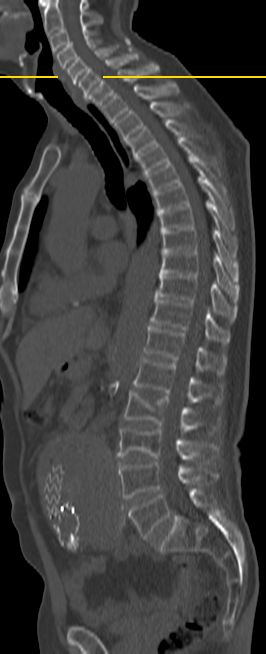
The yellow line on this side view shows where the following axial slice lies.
The slice is at C6.
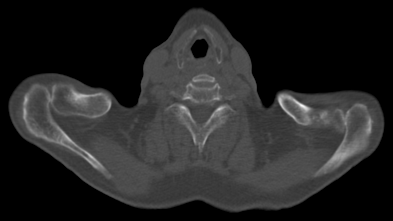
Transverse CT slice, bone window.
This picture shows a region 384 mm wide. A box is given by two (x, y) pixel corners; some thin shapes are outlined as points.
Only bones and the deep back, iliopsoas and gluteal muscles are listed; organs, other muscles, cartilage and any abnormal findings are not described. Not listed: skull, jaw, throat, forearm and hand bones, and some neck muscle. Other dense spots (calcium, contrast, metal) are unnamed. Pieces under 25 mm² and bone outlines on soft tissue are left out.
[{"structure": "part of C5", "location": "(192, 74)-(214, 82)"}, {"structure": "C6", "location": "(171, 82)-(221, 103) and (225, 96)-(233, 100)"}, {"structure": "part of C7", "location": "outline (172, 104) (187, 107) (197, 124) (204, 124) (220, 105) (227, 104) (234, 113) (228, 115) (221, 126) (210, 131) (200, 152) (191, 131) (171, 110) (166, 110)"}, {"structure": "left clavicle", "location": "(278, 94)-(344, 130)"}, {"structure": "right clavicle", "location": "(50, 86)-(110, 117)"}, {"structure": "left scapula", "location": "outline (358, 104) (364, 106) (371, 121) (364, 146) (337, 166) (318, 173) (345, 137) (345, 112)"}, {"structure": "right scapula", "location": "outline (36, 85) (50, 92) (52, 119) (93, 156) (105, 172) (72, 150) (29, 129) (23, 117) (23, 103) (26, 94)"}, {"structure": "left paraspinal muscles (part)", "location": "(206, 130)-(231, 164)"}, {"structure": "right paraspinal muscles (part)", "location": "(166, 125)-(190, 163)"}]